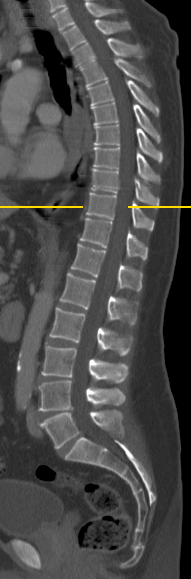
Sagittal CT along the spine; the yellow line, broken over the vertebra, marks the level of the next picture.
Level: T10.
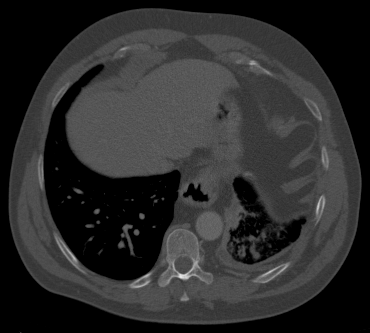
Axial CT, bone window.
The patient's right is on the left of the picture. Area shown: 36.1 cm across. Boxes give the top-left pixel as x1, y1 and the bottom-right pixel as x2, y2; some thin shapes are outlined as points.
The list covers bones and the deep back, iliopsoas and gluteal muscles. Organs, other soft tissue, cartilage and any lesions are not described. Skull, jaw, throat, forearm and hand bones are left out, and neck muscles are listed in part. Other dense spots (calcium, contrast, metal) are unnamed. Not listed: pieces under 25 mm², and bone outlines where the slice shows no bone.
[{"structure": "part of T9", "location": "x1=182 y1=294 x2=188 y2=300"}, {"structure": "T10 vertebra", "location": "x1=158 y1=229 x2=213 y2=286"}, {"structure": "left 7th rib", "location": "x1=305 y1=98 x2=321 y2=119"}, {"structure": "left 8th rib", "location": "x1=322 y1=146 x2=328 y2=166"}, {"structure": "left 9th rib", "location": "x1=317 y1=195 x2=324 y2=222"}, {"structure": "left 10th rib", "location": "x1=254 y1=261 x2=290 y2=282"}, {"structure": "right 7th rib", "location": "x1=52 y1=83 x2=68 y2=105"}, {"structure": "right 8th rib", "location": "x1=38 y1=154 x2=42 y2=188"}, {"structure": "right 9th rib", "location": "x1=54 y1=232 x2=84 y2=271"}, {"structure": "right 10th rib", "location": "x1=128 y1=273 x2=153 y2=288 and x1=160 y1=259 x2=165 y2=266"}, {"structure": "left deep back muscles", "location": "x1=189 y1=280 x2=244 y2=302"}, {"structure": "right deep back muscles", "location": "x1=131 y1=283 x2=179 y2=305"}]